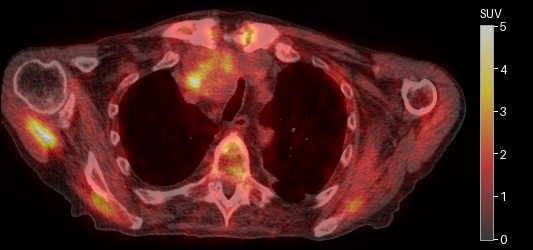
[18F]FDG PET/CT, axial view; PET fused with CT.
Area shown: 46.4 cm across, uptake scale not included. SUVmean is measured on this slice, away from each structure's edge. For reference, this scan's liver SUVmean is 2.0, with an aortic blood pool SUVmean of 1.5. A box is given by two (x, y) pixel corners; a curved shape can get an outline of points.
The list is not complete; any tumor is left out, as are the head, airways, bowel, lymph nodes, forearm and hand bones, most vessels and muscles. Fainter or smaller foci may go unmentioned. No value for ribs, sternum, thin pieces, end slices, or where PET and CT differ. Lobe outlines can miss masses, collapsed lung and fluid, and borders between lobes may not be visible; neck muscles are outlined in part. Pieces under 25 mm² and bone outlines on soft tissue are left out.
Thoracic level.
On this slice:
Left lower lobe: (274, 183)-(303, 200)
Left upper lobe: (261, 64)-(345, 193); SUVmean about 0.5, well below the liver
Right upper lobe: (120, 72)-(216, 183); SUVmean about 0.4, well below the liver
Left thyroid lobe: (245, 65)-(264, 84); SUVmean about 1.5, below the liver
Right thyroid lobe: outline (236, 58) (244, 65) (244, 73) (242, 72) (237, 77) (232, 94) (224, 97) (221, 92) (232, 85) (230, 78) (235, 67) and (203, 90)-(211, 96)
Left deep back muscles: (232, 208)-(265, 230); SUVmean about 0.8
Right deep back muscles: (186, 205)-(220, 225); SUVmean about 0.8
Left clavicle: (244, 23)-(281, 52); SUVmean about 1.7
Right clavicle: (162, 19)-(215, 48); SUVmean about 1.7
Left humerus: (401, 78)-(436, 115); SUVmean about 1.0
Right humerus: (13, 59)-(68, 114); SUVmean about 0.5
Left scapula: (314, 216)-(339, 235); SUVmean about 0.9
Right scapula: outline (89, 150) (93, 152) (114, 198) (128, 213) (140, 217) (137, 228) (133, 228) (116, 202) (106, 201) (92, 188) (84, 168) and (57, 93)-(74, 127) and (73, 57)-(96, 71); SUVmean about 1.2
Sternum: (214, 27)-(249, 45)
Vertebrae (parts of three levels): (217, 134)-(243, 147) and (214, 149)-(248, 179) and outline (218, 183) (228, 200) (240, 184) (262, 205) (254, 202) (238, 205) (226, 224) (216, 202) (194, 200) (194, 195) (210, 194); SUVmean about 2.1
Right ribs: (154, 52)-(177, 70) and (120, 74)-(137, 87) and (109, 104)-(117, 117) and (111, 131)-(119, 145) and (117, 157)-(130, 174) and outline (201, 179) (202, 184) (189, 193) (174, 194) (154, 204) (141, 199) (135, 191) (174, 191)
Left ribs: (277, 44)-(299, 60) and (312, 58)-(327, 68) and (341, 83)-(351, 97) and (348, 114)-(354, 130) and (340, 146)-(351, 165) and (255, 183)-(275, 200) and (314, 186)-(336, 207)
There is a focus of increased uptake in the chest, right of the midline (peak over SUV 5, where the scale ends), at (186, 59)-(214, 89). There is a focus of increased uptake at the level of the chest, 18 cm right of the midline (peak over SUV 5, where the scale ends), at (27, 119)-(55, 148). Focal uptake in the chest, right of the midline, next to the right scapula, at (93, 194)-(109, 210): peak SUV 3.3 in this picture.